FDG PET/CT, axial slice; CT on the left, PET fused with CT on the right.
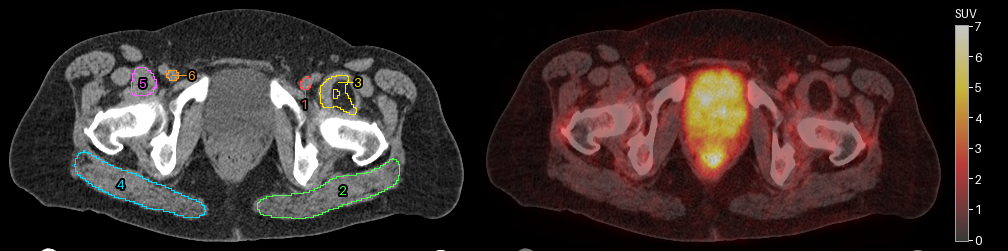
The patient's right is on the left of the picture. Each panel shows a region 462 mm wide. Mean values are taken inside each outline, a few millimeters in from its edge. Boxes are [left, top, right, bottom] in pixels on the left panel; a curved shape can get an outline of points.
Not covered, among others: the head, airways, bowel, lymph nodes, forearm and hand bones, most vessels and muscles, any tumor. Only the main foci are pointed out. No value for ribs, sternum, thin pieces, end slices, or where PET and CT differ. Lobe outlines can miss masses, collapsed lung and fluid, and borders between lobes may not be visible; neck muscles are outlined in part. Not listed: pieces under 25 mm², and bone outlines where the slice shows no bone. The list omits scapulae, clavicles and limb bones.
The slice passes through the pelvis.
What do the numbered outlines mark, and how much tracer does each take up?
1: left iliac or femoral vein
2: left gluteus maximus, SUVmean about 0.6
3: left iliopsoas, SUVmean about 0.9
4: right gluteus maximus, SUVmean about 0.6
5: right iliopsoas, SUVmean about 0.8
6: right iliac or femoral vein
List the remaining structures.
Left iliac or femoral artery: [312, 73, 321, 81]
Right iliac or femoral artery: [158, 64, 167, 74]
Left hip bone: [294, 133, 318, 184] and [269, 81, 301, 118]; SUVmean about 1.3
Right hip bone: outline 205,76 208,78 207,95 204,100 191,98 182,105 174,164 170,172 162,174 152,158 151,142 162,133 168,135 172,131 175,115 171,102; SUVmean about 1.3
There is also increased uptake at [212, 72, 268, 135] and [225, 146, 246, 167] (brightest of these: peak over SUV 7, where the scale ends).